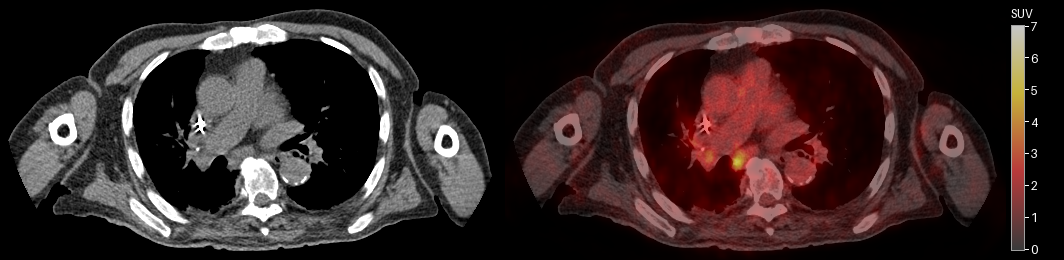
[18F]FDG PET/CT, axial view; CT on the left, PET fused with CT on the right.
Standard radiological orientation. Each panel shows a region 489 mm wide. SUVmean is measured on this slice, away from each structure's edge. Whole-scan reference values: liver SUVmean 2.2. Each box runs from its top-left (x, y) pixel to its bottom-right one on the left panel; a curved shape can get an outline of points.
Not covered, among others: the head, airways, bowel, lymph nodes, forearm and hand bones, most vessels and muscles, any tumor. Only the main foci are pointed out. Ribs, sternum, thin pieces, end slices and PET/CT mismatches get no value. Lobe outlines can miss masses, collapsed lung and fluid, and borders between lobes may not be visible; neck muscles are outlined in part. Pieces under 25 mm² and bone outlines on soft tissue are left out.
The slice passes through the chest.
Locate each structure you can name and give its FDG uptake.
The lower lobe of the left lung is at (288, 123) to (379, 209), mean SUV 0.6, well below the liver. Lower lobe of the right lung, (195, 168) to (236, 212), mean SUV 1.0, below the liver. Upper lobe of the left lung, (254, 40) to (379, 142), mean SUV 0.6, well below the liver. Upper lobe of the right lung (134, 51) to (207, 210): mean SUV 0.8, well below the liver. The aorta is at (198, 77) to (234, 112) and (280, 156) to (310, 186), mean SUV 1.9, similar to the liver. The pulmonary artery is at (201, 63) to (262, 159), mean SUV 2.0, similar to the liver. The left paraspinal muscles are at (269, 216) to (300, 233), mean SUV 0.8. Right paraspinal muscles, (226, 216) to (257, 233), mean SUV 1.1. Left humerus (434, 125) to (458, 156): mean SUV 0.8. The right humerus is at (49, 113) to (76, 144), mean SUV 0.8. The left scapula is at (349, 213) to (371, 232). Right scapula outline (131, 198) (136, 199) (167, 226) (169, 233) (165, 235) (143, 220) (132, 209): mean SUV 0.9. Sternum: (229, 27) to (262, 46). The vertebrae (parts of two levels) are at (234, 159) to (280, 219) and (261, 228) to (267, 233), mean SUV 1.5. Right ribs at (140, 53) to (166, 79) and (123, 102) to (131, 135) and (129, 150) to (142, 178) and outline (149, 193) (156, 194) (168, 203) (187, 222) (177, 221) (164, 215) (155, 206). The left ribs are at (321, 37) to (350, 53) and (369, 68) to (384, 98) and (380, 114) to (388, 142) and (365, 159) to (384, 196).
A focus of increased uptake lies in the chest, right of the midline, next to the lower lobe of the right lung, at (226, 150) to (242, 169); SUV up to 5.3 here.